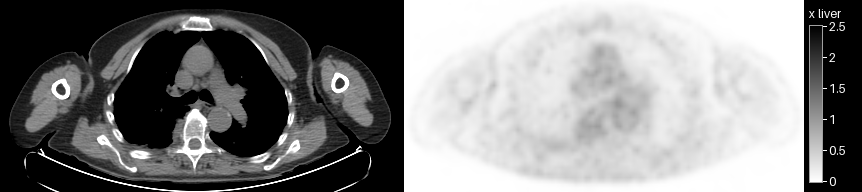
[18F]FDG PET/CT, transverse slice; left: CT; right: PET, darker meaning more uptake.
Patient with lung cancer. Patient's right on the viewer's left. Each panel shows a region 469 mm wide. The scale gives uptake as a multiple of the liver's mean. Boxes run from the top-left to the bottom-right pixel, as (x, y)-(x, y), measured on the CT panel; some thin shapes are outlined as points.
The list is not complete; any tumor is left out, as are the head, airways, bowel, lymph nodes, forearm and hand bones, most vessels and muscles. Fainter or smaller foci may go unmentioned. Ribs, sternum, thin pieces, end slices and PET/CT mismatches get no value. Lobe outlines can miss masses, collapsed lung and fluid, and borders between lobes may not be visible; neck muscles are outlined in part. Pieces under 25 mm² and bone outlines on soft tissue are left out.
Thoracic level.
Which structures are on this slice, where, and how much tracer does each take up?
Structures:
- Lower lobe of the left lung: (210, 121)-(278, 157); about 0.3 x liver
- Lower lobe of the right lung: (140, 122)-(174, 148)
- Upper lobe of the left lung: (202, 31)-(287, 134); about 0.2 x liver
- Upper lobe of the right lung: (114, 31)-(199, 144); about 0.3 x liver
- Aorta: (184, 45)-(213, 73) and (207, 108)-(231, 132); about 0.7 x liver
- Pulmonary artery: (211, 73)-(242, 117); about 0.7 x liver
- Left paraspinal muscles: (199, 154)-(224, 169); about 0.4 x liver
- Right paraspinal muscles: (166, 155)-(190, 169); about 0.5 x liver
- Left humerus: (331, 72)-(348, 92); about 0.2 x liver
- Right humerus: (52, 79)-(69, 98); about 0.2 x liver
- Left scapula: (264, 139)-(299, 169)
- Right scapula: (98, 134)-(136, 170)
- Sternum: (182, 17)-(212, 30)
- Vertebrae (parts of two levels): (192, 110)-(201, 116) and outline (190, 114) (198, 115) (205, 121) (204, 146) (218, 150) (202, 153) (194, 166) (185, 153) (169, 154) (170, 150) (183, 146) (183, 130); about 0.8 x liver
- Right ribs: (127, 50)-(138, 72) and (108, 95)-(113, 105) and (107, 112)-(113, 123) and (114, 130)-(122, 141) and (131, 151)-(149, 158)
- Left ribs: (254, 43)-(267, 62) and (285, 91)-(291, 103) and (287, 114)-(292, 125) and (278, 134)-(285, 145) and (250, 153)-(268, 162)